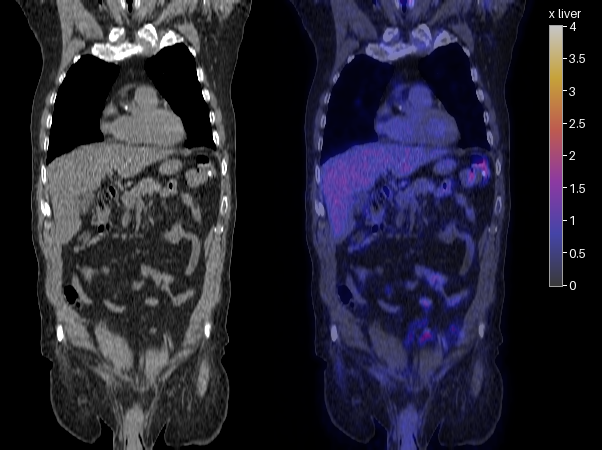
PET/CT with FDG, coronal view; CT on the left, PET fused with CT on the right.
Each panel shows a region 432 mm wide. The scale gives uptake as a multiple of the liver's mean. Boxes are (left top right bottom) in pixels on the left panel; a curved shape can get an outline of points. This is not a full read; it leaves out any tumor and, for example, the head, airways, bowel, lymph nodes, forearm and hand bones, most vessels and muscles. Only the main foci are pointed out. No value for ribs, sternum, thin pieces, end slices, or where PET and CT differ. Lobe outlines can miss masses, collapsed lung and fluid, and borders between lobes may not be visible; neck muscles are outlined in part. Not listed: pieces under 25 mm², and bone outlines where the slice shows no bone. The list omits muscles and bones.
The plane lies in the middle of the trunk.
Anatomy and uptake:
Gallbladder: (76 191 93 215); about 0.6 x liver
Liver: (48 144 168 243); here 0.9 times the whole liver's mean
Middle lobe of the right lung: (47 97 103 161); about 0.2 x liver
Upper lobe of the left lung: (146 44 215 146); about 0.2 x liver
Upper lobe of the right lung: (57 56 118 99); about 0.2 x liver
Pancreas: outline 143,178 152,178 153,181 158,181 160,184 159,190 156,193 144,193 143,196 139,197 137,202 128,209 129,221 124,227 122,216 127,209 121,197 124,191 131,191 132,187 135,187; about 0.6 x liver
Stomach with its contents: (159 159 181 174); about 0.7 x liver
Heart muscle: (140 106 185 149); about 0.5 x liver
Right atrium: (100 100 122 140); about 0.7 x liver
Left ventricle: (151 116 179 143); about 0.7 x liver
Right ventricle: (121 116 145 146); about 0.7 x liver
Portal or splenic vein: (109 172 112 177)
Right ventricular outflow tract where it becomes the main pulmonary artery: (135 87 156 115); about 0.7 x liver